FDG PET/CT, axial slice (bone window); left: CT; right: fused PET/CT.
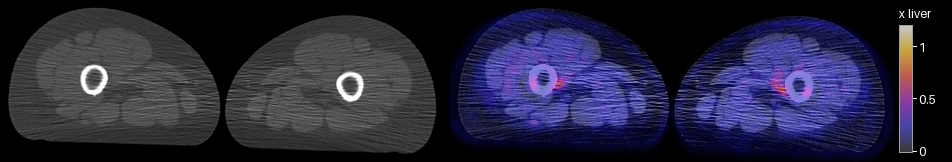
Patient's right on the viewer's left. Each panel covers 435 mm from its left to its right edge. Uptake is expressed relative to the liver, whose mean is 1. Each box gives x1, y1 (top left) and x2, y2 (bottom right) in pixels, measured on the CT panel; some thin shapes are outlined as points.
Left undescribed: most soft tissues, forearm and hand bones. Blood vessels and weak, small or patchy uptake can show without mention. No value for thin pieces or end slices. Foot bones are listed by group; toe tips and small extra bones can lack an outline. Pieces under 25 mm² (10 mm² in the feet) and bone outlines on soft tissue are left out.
Thigh level.
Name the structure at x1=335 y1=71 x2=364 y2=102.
Left femur, mean uptake 0.2 times the liver's.
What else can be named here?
Right femur: x1=80 y1=64 x2=108 y2=96; mean uptake 0.2 times the liver's